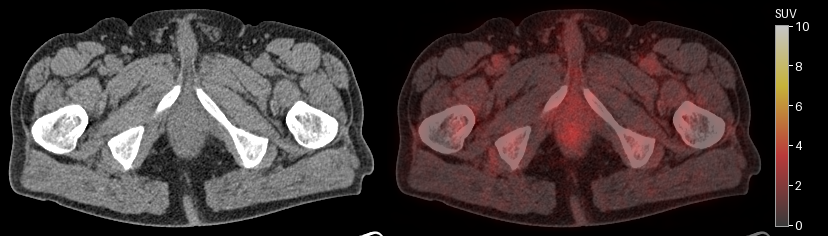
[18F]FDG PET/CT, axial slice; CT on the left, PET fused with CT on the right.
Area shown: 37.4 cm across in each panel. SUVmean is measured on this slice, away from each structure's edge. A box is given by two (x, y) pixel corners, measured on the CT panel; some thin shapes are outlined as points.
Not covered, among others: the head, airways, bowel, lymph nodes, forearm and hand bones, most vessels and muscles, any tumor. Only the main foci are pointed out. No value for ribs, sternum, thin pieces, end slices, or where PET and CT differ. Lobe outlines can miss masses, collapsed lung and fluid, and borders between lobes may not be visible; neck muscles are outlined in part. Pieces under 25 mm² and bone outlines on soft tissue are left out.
Pelvis.
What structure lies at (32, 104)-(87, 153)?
Right femur, SUVmean about 1.1.
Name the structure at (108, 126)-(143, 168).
Right ischium, SUVmean about 1.6.
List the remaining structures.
Left gluteus maximus: (208, 149)-(352, 209); SUVmean about 0.8
Right inferior pubic (ischiopubic) ramus: (156, 86)-(180, 114)
Left inferior pubic (ischiopubic) ramus and ischium: outline (196, 87) (209, 96) (236, 129) (268, 140) (261, 159) (254, 166) (244, 166) (235, 143) (208, 114) (196, 94); SUVmean about 1.6
Left femur: (286, 101)-(338, 148); SUVmean about 1.1
Left iliopsoas: (276, 80)-(298, 103); SUVmean about 1.2
Right gluteus maximus: (27, 153)-(166, 211); SUVmean about 0.7
Right iliopsoas: (70, 78)-(100, 105); SUVmean about 1.2